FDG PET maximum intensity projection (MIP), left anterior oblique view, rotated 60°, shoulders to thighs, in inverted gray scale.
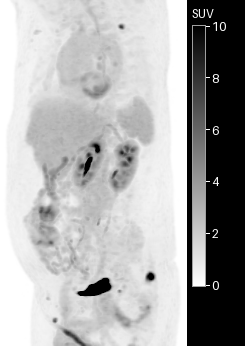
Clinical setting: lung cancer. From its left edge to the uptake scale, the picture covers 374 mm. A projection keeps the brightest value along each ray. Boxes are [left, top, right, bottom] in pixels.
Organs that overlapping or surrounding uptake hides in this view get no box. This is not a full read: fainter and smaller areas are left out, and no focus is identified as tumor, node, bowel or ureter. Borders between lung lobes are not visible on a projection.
| Structure | Location | Uptake |
|---|---|---|
| heart | [54, 65, 112, 105] | peak SUV 5.4 in this picture |
| liver | [24, 95, 112, 196] | projected value about SUV 2.6 |
| spleen | [112, 97, 154, 144] | projected value about SUV 2.6 |
| left kidney | [96, 135, 140, 199] | peak SUV 9.0 in this picture |
| right kidney | [65, 135, 106, 200] | peak over SUV 10, where the scale ends |
| urinary bladder | [74, 276, 114, 297] | peak over SUV 10, where the scale ends |
Increased uptake in the region below the hip bones, right of the midline covers [61, 328, 91, 345] (peak SUV 8.2 in this picture). Focal uptake in the left lung field, in or next to the left upper lobe, at [117, 23, 125, 29]: peak SUV 7.6 in this picture. Increased uptake over the liver covers [48, 157, 68, 185] (peak SUV 5.6 in this picture).
Further increased uptake at [37, 205, 55, 221], [144, 271, 155, 282], [114, 311, 125, 321], [39, 224, 52, 233] and [44, 239, 54, 245] (brightest of these: peak over SUV 10, where the scale ends) lies outside the named organs, though on this projection it may overlap them. There is also increased uptake at [42, 164, 48, 179] on this projection (peak SUV 4.7 in this picture).